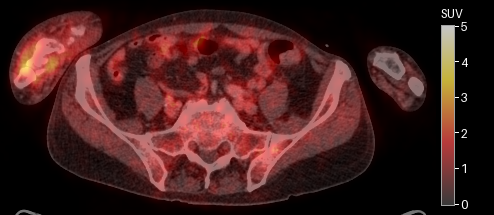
[18F]FDG PET/CT, axial slice; PET fused with CT.
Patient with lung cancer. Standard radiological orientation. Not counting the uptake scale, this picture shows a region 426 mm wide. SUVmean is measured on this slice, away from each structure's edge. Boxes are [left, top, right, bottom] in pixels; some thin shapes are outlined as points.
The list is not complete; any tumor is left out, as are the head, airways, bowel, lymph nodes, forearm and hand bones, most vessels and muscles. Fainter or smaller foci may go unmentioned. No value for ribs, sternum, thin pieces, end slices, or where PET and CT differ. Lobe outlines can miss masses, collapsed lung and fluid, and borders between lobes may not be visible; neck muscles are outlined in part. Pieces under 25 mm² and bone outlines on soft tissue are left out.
Pelvis.
[{"structure": "left iliac artery", "location": "[227, 84, 250, 96]"}, {"structure": "right iliac artery", "location": "[164, 95, 172, 106]"}, {"structure": "left iliac vein", "location": "[235, 97, 257, 114]"}, {"structure": "right iliac vein", "location": "[165, 104, 177, 116]"}, {"structure": "left paraspinal muscles", "location": "[213, 167, 241, 193]", "uptake": "mean SUV 0.7"}, {"structure": "right paraspinal muscles", "location": "[168, 164, 201, 191]", "uptake": "mean SUV 0.6"}, {"structure": "left gluteus medius", "location": "outline 350,92 355,93 358,101 357,123 351,134 281,173 275,173 276,164 299,141 338,116", "uptake": "mean SUV 0.8"}, {"structure": "right gluteus medius", "location": "outline 65,103 73,104 101,129 129,147 143,163 143,173 91,145 74,131 65,116", "uptake": "mean SUV 0.9"}, {"structure": "left iliacus muscle", "location": "outline 327,69 331,69 331,82 314,116 300,128 282,131 279,126 291,115 304,115 310,109 319,81", "uptake": "mean SUV 0.8"}, {"structure": "left psoas muscle", "location": "[259, 83, 287, 117]", "uptake": "mean SUV 0.9"}, {"structure": "right psoas muscle", "location": "[134, 80, 161, 114]", "uptake": "mean SUV 0.8"}, {"structure": "right iliacus muscle", "location": "outline 98,90 114,117 118,120 137,120 141,124 141,128 138,131 130,131 114,122 99,100"}, {"structure": "left iliac bone", "location": "outline 338,61 346,64 349,77 341,83 337,105 331,114 285,149 270,167 264,182 248,191 247,172 251,161 268,148 271,133 289,135 298,132 315,116 327,94", "uptake": "mean SUV 1.3"}, {"structure": "right iliac bone", "location": "outline 84,55 89,55 90,82 110,122 125,132 146,135 147,145 163,163 166,169 163,191 151,182 147,167 133,147 79,103 76,63", "uptake": "mean SUV 1.1"}, {"structure": "sacrum", "location": "[147, 101, 269, 179]", "uptake": "mean SUV 1.4"}]